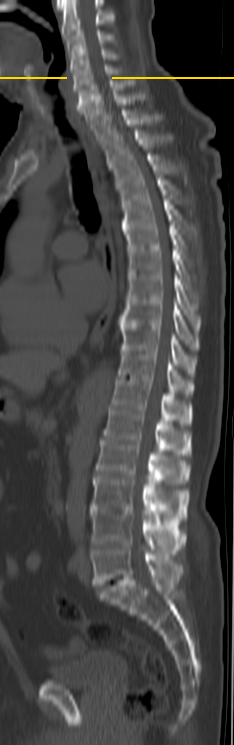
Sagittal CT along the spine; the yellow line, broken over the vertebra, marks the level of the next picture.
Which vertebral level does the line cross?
The slice is at C5.
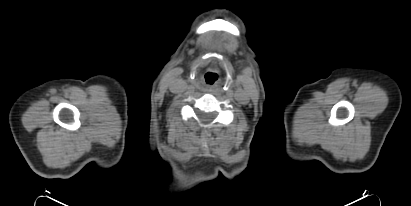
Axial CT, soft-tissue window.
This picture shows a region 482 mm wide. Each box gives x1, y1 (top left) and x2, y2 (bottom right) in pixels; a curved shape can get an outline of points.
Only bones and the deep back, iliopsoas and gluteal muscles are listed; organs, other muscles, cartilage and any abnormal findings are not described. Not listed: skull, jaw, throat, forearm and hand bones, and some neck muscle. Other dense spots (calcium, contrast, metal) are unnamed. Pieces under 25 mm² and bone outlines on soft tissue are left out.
[{"structure": "C5 vertebra", "location": "x1=185 y1=94 x2=230 y2=111 and x1=213 y1=111 x2=232 y2=124 and x1=183 y1=114 x2=196 y2=119"}, {"structure": "part of C6", "location": "x1=182 y1=106 x2=193 y2=114"}, {"structure": "left humerus", "location": "x1=330 y1=100 x2=354 y2=124"}, {"structure": "right humerus", "location": "x1=53 y1=102 x2=79 y2=129"}]